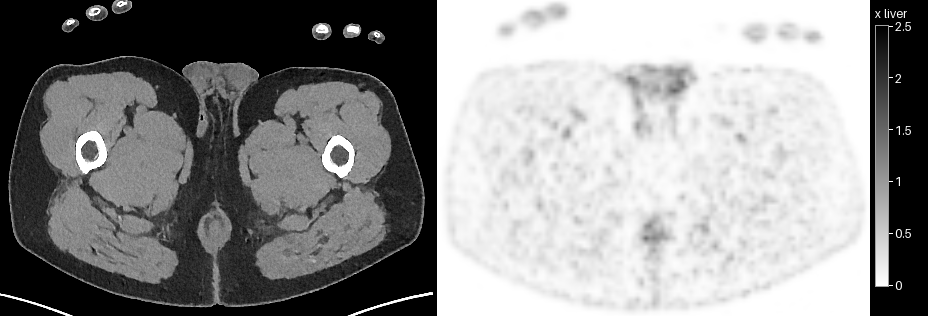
PET/CT with FDG, axial view; CT on the left, PET in inverted gray scale on the right.
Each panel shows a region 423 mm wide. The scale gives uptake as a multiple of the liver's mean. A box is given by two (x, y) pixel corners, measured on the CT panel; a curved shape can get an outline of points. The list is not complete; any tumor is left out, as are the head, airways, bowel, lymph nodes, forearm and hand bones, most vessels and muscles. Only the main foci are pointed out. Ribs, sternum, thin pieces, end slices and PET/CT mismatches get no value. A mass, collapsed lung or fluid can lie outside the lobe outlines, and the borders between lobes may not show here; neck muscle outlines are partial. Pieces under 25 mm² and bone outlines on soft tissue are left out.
Upper thighs.
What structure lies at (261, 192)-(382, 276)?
Left gluteus maximus, mean uptake 0.2 times the liver's.
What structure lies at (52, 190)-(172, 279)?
Right gluteus maximus, mean uptake 0.2 times the liver's.
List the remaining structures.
Left femur: (322, 134)-(355, 176); mean uptake 0.3 times the liver's
Right femur: (75, 129)-(107, 173); mean uptake 0.3 times the liver's